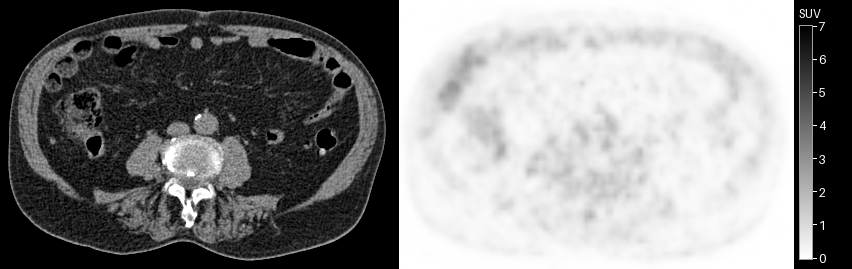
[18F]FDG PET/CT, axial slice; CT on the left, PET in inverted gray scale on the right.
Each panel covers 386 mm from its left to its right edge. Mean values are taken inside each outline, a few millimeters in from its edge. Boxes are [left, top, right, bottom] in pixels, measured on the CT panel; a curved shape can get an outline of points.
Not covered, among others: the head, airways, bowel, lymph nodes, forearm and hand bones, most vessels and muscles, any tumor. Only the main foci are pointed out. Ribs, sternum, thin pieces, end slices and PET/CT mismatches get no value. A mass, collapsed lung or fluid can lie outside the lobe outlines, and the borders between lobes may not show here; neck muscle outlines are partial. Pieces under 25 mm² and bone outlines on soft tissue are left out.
Abdomen.
[{"structure": "aorta", "location": "[193, 112, 217, 134]", "uptake": "SUVmean 1.3"}, {"structure": "inferior vena cava", "location": "[167, 121, 189, 134]"}, {"structure": "left deep back muscles", "location": "[198, 201, 247, 240]", "uptake": "SUVmean 0.6"}, {"structure": "right deep back muscles", "location": "[122, 195, 178, 237]", "uptake": "SUVmean 0.6"}, {"structure": "left psoas", "location": "[222, 138, 247, 186]", "uptake": "SUVmean 1.0"}, {"structure": "right psoas", "location": "[130, 135, 161, 177]", "uptake": "SUVmean 1.1"}, {"structure": "vertebrae (parts of two levels)", "location": "[162, 149, 172, 169] and [163, 180, 172, 189] and [168, 184, 183, 202] and [207, 184, 215, 197] and [193, 189, 209, 202] and [182, 201, 195, 226]", "uptake": "SUVmean 1.5"}]